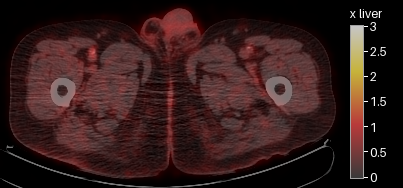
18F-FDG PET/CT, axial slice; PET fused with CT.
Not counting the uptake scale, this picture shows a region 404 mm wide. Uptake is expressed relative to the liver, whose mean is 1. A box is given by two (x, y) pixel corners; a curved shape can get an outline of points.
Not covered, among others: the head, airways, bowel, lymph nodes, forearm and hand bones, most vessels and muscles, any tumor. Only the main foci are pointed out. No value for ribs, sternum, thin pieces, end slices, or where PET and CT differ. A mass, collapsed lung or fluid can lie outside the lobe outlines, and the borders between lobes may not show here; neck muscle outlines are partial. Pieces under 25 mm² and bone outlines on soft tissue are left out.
Level of the upper thighs, below the pelvic bones.
On this slice:
- Left gluteus maximus: (225, 114)-(287, 151); mean uptake 0.3 times the liver's
- Right gluteus maximus: (57, 120)-(111, 150); mean uptake 0.4 times the liver's
- Left femur: (266, 76)-(292, 105); mean uptake 0.2 times the liver's
- Right femur: (50, 77)-(75, 106); mean uptake 0.2 times the liver's